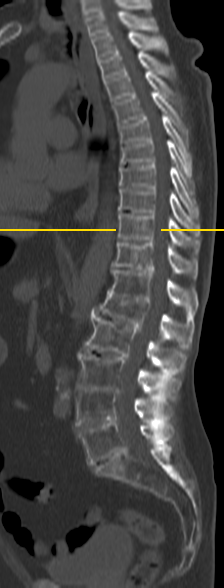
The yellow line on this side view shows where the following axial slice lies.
The slice is at T10.
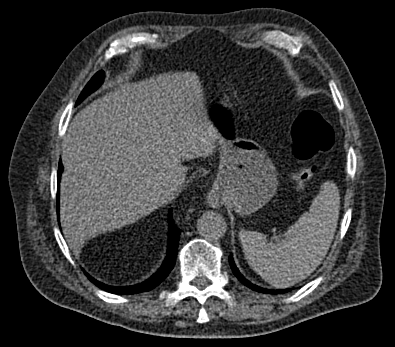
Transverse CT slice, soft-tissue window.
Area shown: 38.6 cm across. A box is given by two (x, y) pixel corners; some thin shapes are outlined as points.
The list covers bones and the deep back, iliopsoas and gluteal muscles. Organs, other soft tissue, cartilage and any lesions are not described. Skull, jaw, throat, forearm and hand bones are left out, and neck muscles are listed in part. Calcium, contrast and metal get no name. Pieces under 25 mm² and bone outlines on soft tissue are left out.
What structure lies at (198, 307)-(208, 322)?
Part of T9.
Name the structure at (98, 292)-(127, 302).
Right 10th rib.
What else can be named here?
Right 7th rib: (58, 106)-(70, 135)
Left deep back muscles: (208, 301)-(264, 320)
Left 9th rib: (340, 212)-(350, 239)
Left 10th rib: (285, 278)-(319, 302)
Left 8th rib: (348, 149)-(354, 177)
Right 8th rib: (51, 170)-(56, 197)
Right 9th rib: (55, 229)-(73, 265)
T10 vertebra: (160, 240)-(234, 305)
Left 7th rib: (329, 83)-(342, 109)
Right deep back muscles: (135, 301)-(196, 320)